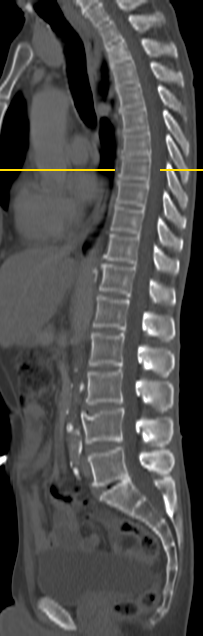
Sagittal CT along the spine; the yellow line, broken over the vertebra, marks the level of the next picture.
Level: T8.
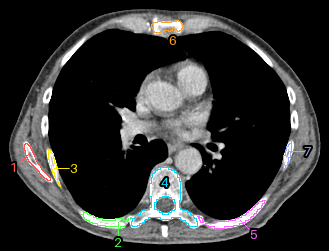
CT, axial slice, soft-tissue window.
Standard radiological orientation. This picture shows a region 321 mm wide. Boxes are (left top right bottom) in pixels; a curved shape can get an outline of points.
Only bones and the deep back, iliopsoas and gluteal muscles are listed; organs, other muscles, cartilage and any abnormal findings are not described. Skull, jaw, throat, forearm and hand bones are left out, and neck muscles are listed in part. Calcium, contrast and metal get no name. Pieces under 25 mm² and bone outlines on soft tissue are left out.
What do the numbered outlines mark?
1: right scapula
2: right 8th rib
3: right 7th rib
4: T8 vertebra
5: left 8th rib
6: sternum
7: left 7th rib
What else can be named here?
Part of T7: (161 226 167 236)
Left 4th rib: (249 44 271 66)
Left 5th rib: (288 87 294 103)
Left 6th rib: (291 112 297 128)
Right 4th rib: (61 41 82 65)
Right 5th rib: (43 89 51 103)
Right 6th rib: (41 117 48 136)
Left deep back muscles: (169 221 205 239)
Right deep back muscles: (132 221 159 237)